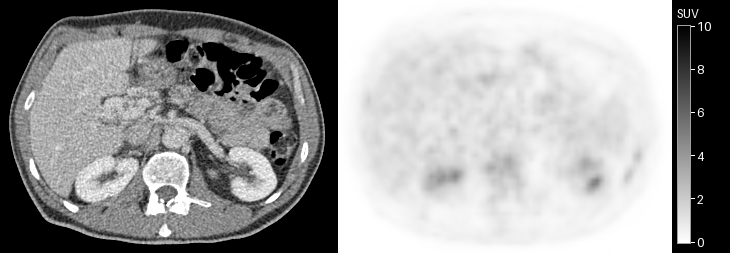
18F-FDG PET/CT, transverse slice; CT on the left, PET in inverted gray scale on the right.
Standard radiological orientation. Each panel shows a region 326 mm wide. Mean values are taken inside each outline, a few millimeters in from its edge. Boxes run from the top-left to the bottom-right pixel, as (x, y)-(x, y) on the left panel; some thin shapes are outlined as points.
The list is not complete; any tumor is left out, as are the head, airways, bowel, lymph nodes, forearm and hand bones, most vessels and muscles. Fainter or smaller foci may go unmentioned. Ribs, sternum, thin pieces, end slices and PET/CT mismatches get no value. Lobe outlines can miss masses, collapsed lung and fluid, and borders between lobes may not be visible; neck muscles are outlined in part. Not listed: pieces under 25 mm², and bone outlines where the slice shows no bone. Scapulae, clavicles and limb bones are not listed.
Abdomen.
Left kidney (228, 147)-(276, 200): SUVmean 2.1, above the liver. Right kidney, (74, 155)-(138, 202), SUVmean 2.0, above the liver. Liver (30, 38)-(156, 195): SUVmean 1.3. Pancreas: (173, 86)-(190, 100). Stomach: (162, 70)-(172, 82). The aorta is at (162, 126)-(187, 148), SUVmean 1.2, similar to the liver. Inferior vena cava, (125, 121)-(150, 143), SUVmean 1.1, below the liver. Portal and splenic vein, (102, 98)-(150, 118) and (176, 99)-(181, 103), SUVmean 1.2, similar to the liver. The left deep back muscles are at (174, 206)-(246, 235), SUVmean 0.5. Right deep back muscles (85, 206)-(159, 234): SUVmean 0.4. Left psoas (191, 166)-(209, 192): SUVmean 0.6. Right psoas at (128, 175)-(141, 194). Vertebrae (parts of two levels), (143, 152)-(210, 214) and (152, 203)-(162, 214) and (171, 204)-(179, 213) and (158, 226)-(170, 236), SUVmean 2.2. Right ribs at (25, 90)-(33, 108) and (30, 158)-(38, 178) and (63, 201)-(76, 211). The left ribs are at (302, 143)-(307, 160) and (267, 192)-(280, 202).
On PET there is increased uptake at (253, 178)-(261, 186), in or next to the left kidney (peak SUV 4.9 in this picture). Increased uptake in or close to the right kidney lies at (113, 172)-(119, 178); peak SUV 4.7 in this picture.